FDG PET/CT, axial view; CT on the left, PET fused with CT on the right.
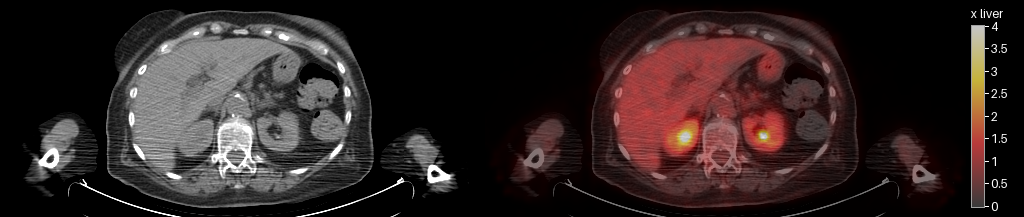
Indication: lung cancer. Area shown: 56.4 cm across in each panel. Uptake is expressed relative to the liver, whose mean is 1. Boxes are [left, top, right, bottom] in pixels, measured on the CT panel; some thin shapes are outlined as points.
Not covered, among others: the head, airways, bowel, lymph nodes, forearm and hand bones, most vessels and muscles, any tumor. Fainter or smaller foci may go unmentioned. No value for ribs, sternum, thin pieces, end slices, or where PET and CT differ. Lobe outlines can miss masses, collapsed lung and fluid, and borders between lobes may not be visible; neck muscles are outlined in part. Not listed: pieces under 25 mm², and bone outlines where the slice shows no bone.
Abdominal level.
On this slice:
Left adrenal: [257, 100, 270, 108]
Right adrenal: [206, 108, 217, 115]
Left kidney: [257, 112, 298, 151]; about 1.6 x liver
Right kidney: [177, 120, 212, 156]; about 2.7 x liver
Liver: [134, 38, 292, 170]; mean uptake on this slice 1.0 times the whole liver's mean
Stomach with its contents: [272, 53, 299, 84]; about 0.9 x liver
Aorta: [226, 95, 248, 116]; about 0.8 x liver
IVC: [208, 94, 224, 107]
Portal or splenic vein: [191, 79, 202, 92]
Left paraspinal muscles: [244, 169, 290, 191]; about 0.3 x liver
Right paraspinal muscles: [181, 170, 232, 192]; about 0.4 x liver
Left humerus: [427, 165, 447, 182]; about 0.2 x liver
Right humerus: [39, 148, 58, 167]; about 0.2 x liver
Vertebra: [218, 122, 255, 177]; about 0.8 x liver
Right ribs: [161, 45, 166, 53] and [139, 65, 145, 74] and [130, 87, 136, 97] and [129, 112, 133, 125] and [133, 144, 143, 159] and [212, 154, 219, 161] and [166, 173, 180, 178]
Left ribs: [338, 63, 344, 72] and [345, 87, 349, 96] and [346, 111, 350, 122] and [330, 144, 342, 158] and [254, 155, 269, 163] and [291, 168, 306, 173]
On PET there is increased uptake at [272, 130, 284, 142], in or next to the left kidney (peak above the display maximum of 4 x liver). Increased uptake in or close to the right kidney lies at [189, 125, 210, 148]; peak above the display maximum of 4 x liver.